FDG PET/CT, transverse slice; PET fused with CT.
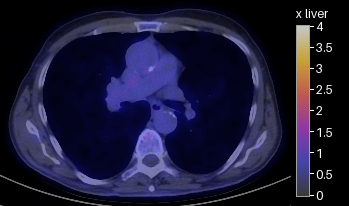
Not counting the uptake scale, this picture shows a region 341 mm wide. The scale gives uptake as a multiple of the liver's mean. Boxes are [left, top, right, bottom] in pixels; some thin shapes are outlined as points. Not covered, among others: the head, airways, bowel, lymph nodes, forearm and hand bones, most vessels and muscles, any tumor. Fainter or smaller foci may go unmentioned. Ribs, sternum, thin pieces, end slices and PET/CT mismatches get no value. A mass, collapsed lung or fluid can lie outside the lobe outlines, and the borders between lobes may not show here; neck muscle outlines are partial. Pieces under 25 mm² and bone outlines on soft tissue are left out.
The slice passes through the chest.
Left lower lobe [165, 113, 243, 172]: mean uptake 0.3 times the liver's. The right lower lobe is at [59, 102, 149, 178], mean uptake 0.3 times the liver's. The left upper lobe is at [155, 31, 252, 129], mean uptake 0.2 times the liver's. Right upper lobe, [43, 31, 147, 140], mean uptake 0.2 times the liver's. The aorta is at [125, 41, 156, 71] and [154, 111, 177, 134], mean uptake 0.8 times the liver's. The pulmonary artery is at [114, 55, 176, 100] and [187, 109, 195, 118], mean uptake 0.8 times the liver's. Left deep back muscles, [156, 174, 180, 186], mean uptake 0.3 times the liver's. Right deep back muscles, [123, 174, 147, 188], mean uptake 0.4 times the liver's. Left scapula: [235, 132, 265, 166]. Right scapula at [26, 121, 58, 163]. The sternum is at [134, 22, 161, 31]. Vertebra outline 145,130 152,130 159,136 162,161 175,170 176,175 161,170 151,177 137,171 124,180 122,178 123,173 138,162 136,145: mean uptake 0.9 times the liver's. Right ribs: [38, 62, 49, 87] and [39, 105, 46, 125] and [50, 137, 62, 157] and [77, 173, 106, 184]. The left ribs are at [227, 36, 248, 53] and [252, 68, 257, 86] and [249, 105, 255, 124] and [219, 143, 243, 173].